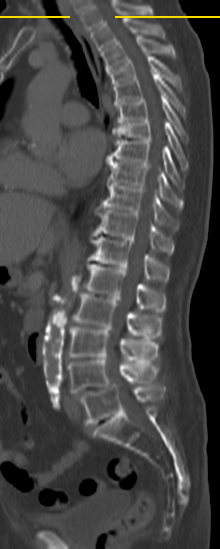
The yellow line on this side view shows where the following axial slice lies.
The line crosses the T1 vertebral body.
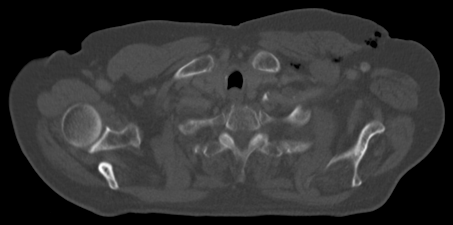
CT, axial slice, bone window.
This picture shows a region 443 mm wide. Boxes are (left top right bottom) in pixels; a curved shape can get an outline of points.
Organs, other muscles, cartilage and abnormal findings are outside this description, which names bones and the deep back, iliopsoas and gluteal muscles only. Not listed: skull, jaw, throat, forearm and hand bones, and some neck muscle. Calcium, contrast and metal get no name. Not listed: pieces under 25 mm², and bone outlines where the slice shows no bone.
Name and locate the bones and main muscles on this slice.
The T1 vertebra is at (226 106 260 130) and outline 252,139 257,140 258,145 246,159 243,166 245,178 239,181 241,166 224,140 230,142 232,140 235,147 243,151. Part of T2 at (253 134 281 156) and (204 133 232 156). Left 1st rib at (284 106 309 125). Left 2nd rib at (279 142 309 152). The right 1st rib is at (179 119 216 133). Right 2nd rib: (194 145 200 152). Left clavicle: (252 52 280 72). The right clavicle is at (173 56 213 80). The right humerus is at (61 103 103 148). The left scapula is at outline 373,120 379,121 384,130 369,140 357,166 360,184 352,186 353,166 347,159 337,160 324,169 334,156 349,149 362,128. The right scapula is at (86 124 139 154) and (98 158 118 189). The left deep back muscles are at (247 154 278 182). Right deep back muscles: (202 153 234 181).